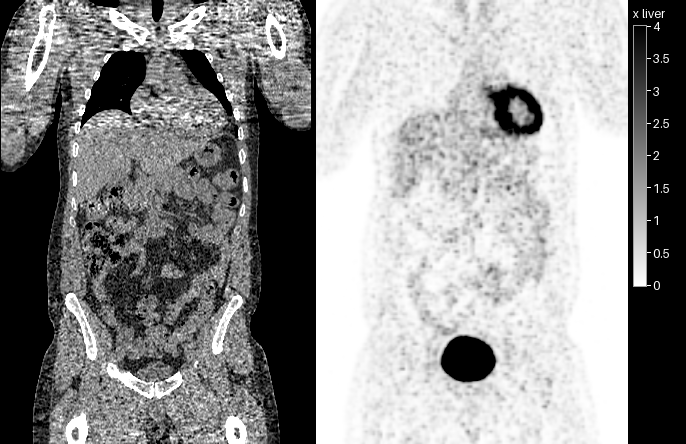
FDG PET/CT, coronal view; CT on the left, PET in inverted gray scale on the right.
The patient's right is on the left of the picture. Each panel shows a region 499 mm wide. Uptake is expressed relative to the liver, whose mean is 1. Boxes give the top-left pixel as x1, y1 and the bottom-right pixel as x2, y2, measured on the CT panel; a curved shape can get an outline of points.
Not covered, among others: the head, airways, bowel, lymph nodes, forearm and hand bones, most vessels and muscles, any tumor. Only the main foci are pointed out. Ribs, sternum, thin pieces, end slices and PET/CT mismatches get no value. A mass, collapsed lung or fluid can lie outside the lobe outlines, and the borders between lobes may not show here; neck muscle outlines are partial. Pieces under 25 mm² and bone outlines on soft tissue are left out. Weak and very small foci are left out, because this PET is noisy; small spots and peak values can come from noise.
The plane lies in the front part of the trunk.
On this slice:
- Urinary bladder: x1=138 y1=362 x2=170 y2=380; peak above 4 times the liver's mean, the top of the scale
- Gallbladder: x1=105 y1=173 x2=122 y2=188
- Liver: x1=77 y1=111 x2=205 y2=201; here 1.0 times the whole liver's mean
- Right lower lobe: x1=81 y1=122 x2=84 y2=125
- Right middle lobe: x1=82 y1=85 x2=137 y2=121; mean uptake 0.3 times the liver's
- Left upper lobe: outline 184,50 195,50 203,54 216,80 223,88 230,106 230,113 227,113 216,95 197,80 180,55 and x1=235 y1=129 x2=237 y2=134; mean uptake 0.3 times the liver's
- Right upper lobe: x1=94 y1=51 x2=145 y2=84; mean uptake 0.3 times the liver's
- Pancreas: x1=123 y1=169 x2=182 y2=209; mean uptake 0.8 times the liver's
- Stomach: x1=194 y1=144 x2=220 y2=166; mean uptake 0.7 times the liver's
- Left thyroid lobe: x1=160 y1=4 x2=171 y2=22
- Right thyroid lobe: x1=145 y1=4 x2=152 y2=21
- Myocardium: outline 185,85 201,85 217,98 223,110 223,121 219,129 213,134 190,134 183,129 176,118 174,98; above 4 times the liver's mean, the top of the scale
- Right atrium: x1=130 y1=81 x2=156 y2=121; mean uptake 1.0 times the liver's
- Left ventricle: x1=185 y1=91 x2=217 y2=131; mean uptake 2.8 times the liver's
- Right ventricle: x1=149 y1=78 x2=189 y2=135; mean uptake 1.1 times the liver's
- Aorta: x1=146 y1=57 x2=164 y2=84; mean uptake 0.9 times the liver's
- Left external iliac artery: x1=188 y1=337 x2=195 y2=348
- Right external iliac artery: x1=116 y1=331 x2=123 y2=343
- Left external iliac or femoral vein: x1=183 y1=343 x2=193 y2=359; mean uptake 0.7 times the liver's
- Right external iliac vein: x1=116 y1=343 x2=123 y2=361; mean uptake 1.1 times the liver's
- Portal and splenic vein: x1=135 y1=157 x2=140 y2=160
- Pulmonary artery: x1=166 y1=67 x2=182 y2=80; mean uptake 0.7 times the liver's
- Left gluteus medius: x1=230 y1=318 x2=249 y2=359; mean uptake 0.3 times the liver's
- Right gluteus medius: x1=53 y1=321 x2=70 y2=376; mean uptake 0.3 times the liver's
- Left gluteus minimus: x1=224 y1=317 x2=239 y2=362; mean uptake 0.2 times the liver's
- Right gluteus minimus: x1=69 y1=312 x2=82 y2=361; mean uptake 0.3 times the liver's
- Left iliopsoas: x1=193 y1=305 x2=223 y2=398; mean uptake 0.4 times the liver's
- Right iliopsoas: x1=82 y1=305 x2=114 y2=361 and x1=82 y1=381 x2=97 y2=406; mean uptake 0.3 times the liver's
- Left ilium: outline 235,295 241,296 242,302 232,312 227,322 221,341 221,351 214,354 212,351 214,333 225,314 232,296; mean uptake 0.3 times the liver's
- Left pubic bone: x1=155 y1=372 x2=182 y2=398; mean uptake 0.7 times the liver's
- Left hip bone: x1=193 y1=360 x2=198 y2=368
- Right ilium: outline 70,292 76,296 95,341 95,358 93,359 87,355 80,322 73,312 66,307 65,296; mean uptake 0.5 times the liver's
- Right hip bone: outline 108,362 115,365 120,372 129,372 138,380 151,382 152,398 147,398 136,392 132,387 108,376 106,371; mean uptake 0.7 times the liver's
- Left clavicle: x1=168 y1=6 x2=204 y2=43; mean uptake 0.4 times the liver's
- Right clavicle: x1=109 y1=10 x2=147 y2=44; mean uptake 0.4 times the liver's
- Left femur: x1=225 y1=415 x2=245 y2=443; mean uptake 0.1 times the liver's
- Right femur: x1=66 y1=412 x2=87 y2=443; mean uptake 0.2 times the liver's
- Left humerus: x1=266 y1=13 x2=285 y2=58; mean uptake 0.2 times the liver's
- Right humerus: x1=25 y1=4 x2=55 y2=91; mean uptake 0.2 times the liver's
- Right ribs: x1=104 y1=54 x2=109 y2=61 and x1=94 y1=72 x2=98 y2=80 and x1=84 y1=88 x2=90 y2=99 and x1=79 y1=106 x2=84 y2=115 and x1=75 y1=122 x2=79 y2=131 and x1=73 y1=144 x2=76 y2=154 and x1=72 y1=171 x2=76 y2=185 and x1=71 y1=198 x2=75 y2=209 and x1=69 y1=217 x2=74 y2=225
- Left ribs: x1=205 y1=53 x2=211 y2=61 and x1=216 y1=73 x2=222 y2=81 and x1=226 y1=91 x2=231 y2=100 and x1=233 y1=108 x2=238 y2=119 and x1=238 y1=127 x2=242 y2=138 and x1=239 y1=148 x2=245 y2=163 and x1=244 y1=177 x2=246 y2=191 and x1=240 y1=205 x2=243 y2=214
On PET there is increased uptake at x1=124 y1=336 x2=179 y2=381, in or next to the urinary bladder (peak above 4 times the liver's mean, the top of the scale). The bladder's uptake reaches beyond its CT outline.